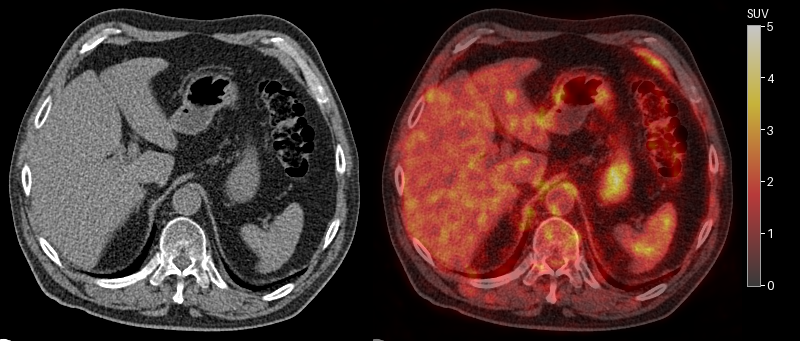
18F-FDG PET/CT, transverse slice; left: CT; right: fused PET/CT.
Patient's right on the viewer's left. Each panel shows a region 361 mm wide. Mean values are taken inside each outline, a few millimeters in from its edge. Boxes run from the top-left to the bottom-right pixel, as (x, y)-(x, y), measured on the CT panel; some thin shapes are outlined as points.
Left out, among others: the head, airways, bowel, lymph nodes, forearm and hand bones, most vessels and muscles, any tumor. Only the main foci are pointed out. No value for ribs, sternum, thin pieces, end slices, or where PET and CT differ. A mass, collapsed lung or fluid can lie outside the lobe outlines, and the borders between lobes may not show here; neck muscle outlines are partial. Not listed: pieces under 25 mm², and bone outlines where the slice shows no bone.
The slice passes through the abdomen.
Outlined structures:
- Right adrenal: (135, 202)-(140, 210)
- Liver: (32, 57)-(176, 267); mean SUV 1.9
- Lower lobe of the left lung: (232, 276)-(243, 285)
- Lower lobe of the right lung: (123, 243)-(148, 275)
- Spleen: (241, 203)-(303, 272); mean SUV 2.2, above the liver
- Stomach with its contents: (169, 72)-(237, 135) and (226, 146)-(259, 201); mean SUV 1.8; in or next to it: SUV up to 4.5 here
- Aorta: (172, 186)-(200, 215); mean SUV 1.8, similar to the liver
- IVC: (141, 171)-(159, 182)
- Portal or splenic vein: (127, 142)-(139, 158) and (109, 151)-(123, 162)
- Left paraspinal muscles: (184, 282)-(253, 313); mean SUV 0.8
- Right paraspinal muscles: (104, 282)-(173, 308); mean SUV 1.1
- Vertebrae (parts of two levels): (150, 218)-(209, 287) and (173, 282)-(181, 303); mean SUV 2.0
- Right ribs: (35, 95)-(51, 125) and (23, 165)-(29, 193) and (40, 237)-(60, 265) and outline (157, 254) (159, 259) (157, 265) (144, 277) (119, 287) (104, 287) (97, 284) (97, 280) (123, 279) (137, 274) (150, 266)
- Left ribs: (310, 75)-(325, 102) and (337, 145)-(343, 171) and (324, 219)-(339, 247) and (206, 258)-(226, 287) and (264, 283)-(293, 299)